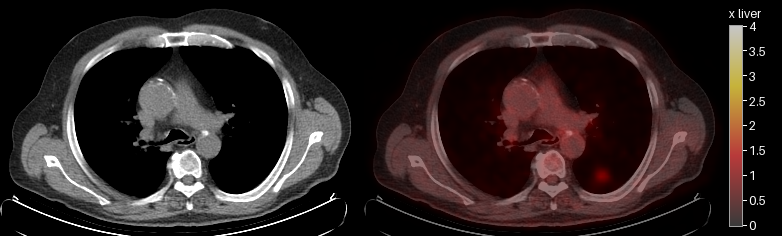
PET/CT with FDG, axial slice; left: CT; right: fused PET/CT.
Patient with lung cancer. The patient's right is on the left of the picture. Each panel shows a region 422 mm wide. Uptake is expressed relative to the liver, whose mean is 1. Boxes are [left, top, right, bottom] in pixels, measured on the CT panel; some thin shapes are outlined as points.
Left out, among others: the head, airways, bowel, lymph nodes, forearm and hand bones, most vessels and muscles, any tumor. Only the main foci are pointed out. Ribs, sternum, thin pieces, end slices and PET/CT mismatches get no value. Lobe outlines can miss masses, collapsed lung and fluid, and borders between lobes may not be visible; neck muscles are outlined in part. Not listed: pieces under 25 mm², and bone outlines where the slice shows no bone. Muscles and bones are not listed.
Chest.
Left lower lobe at [209, 155, 264, 193]. The right lower lobe is at outline 162,173 161,181 152,191 140,196 131,195 138,192 146,185 154,182. The left upper lobe is at [180, 46, 286, 175], mean uptake 0.2 times the liver's. Right upper lobe [75, 48, 171, 193]: mean uptake 0.2 times the liver's. The aorta is at [139, 82, 172, 114] and [196, 133, 221, 158], mean uptake 0.6 times the liver's. The pulmonary artery is at [178, 86, 216, 128].